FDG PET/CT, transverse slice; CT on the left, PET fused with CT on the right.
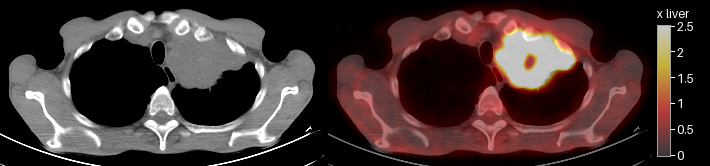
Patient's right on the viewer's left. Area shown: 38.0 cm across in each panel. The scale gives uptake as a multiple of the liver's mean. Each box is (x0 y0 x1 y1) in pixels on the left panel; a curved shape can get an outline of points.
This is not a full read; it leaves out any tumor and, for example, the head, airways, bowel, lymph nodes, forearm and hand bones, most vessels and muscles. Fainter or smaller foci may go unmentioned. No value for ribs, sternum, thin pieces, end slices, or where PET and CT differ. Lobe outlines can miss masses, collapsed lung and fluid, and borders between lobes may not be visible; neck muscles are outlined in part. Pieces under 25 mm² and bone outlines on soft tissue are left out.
Thoracic level.
Upper lobe of the left lung (172 64 258 124): about 0.2 x liver. Upper lobe of the right lung, (71 39 167 125), about 0.1 x liver. Right lobe of the thyroid at (152 33 158 38). The left paraspinal muscles are at (167 131 188 145). The right paraspinal muscles are at (132 129 157 146), about 0.5 x liver. The left clavicle is at (174 19 190 34). Right clavicle: (126 17 143 32). Left scapula at outline 286,87 296,87 297,91 283,97 280,107 268,122 265,132 273,138 261,141 255,134 241,134 230,143 234,131 254,130 262,126 276,110 282,90. Right scapula at outline 29,90 43,94 47,112 60,126 72,128 58,136 58,146 48,144 54,136 54,128 44,114 40,102 26,96 and (79 126 99 144). The sternum is at (166 14 178 23) and (144 18 149 21). Vertebrae (parts of three levels) (157 87 166 91) and (149 92 174 115) and outline 147,121 162,126 177,123 166,134 163,149 160,148 158,135 144,124 and (182 132 188 135): about 0.7 x liver. The right ribs are at (106 31 121 40) and (74 43 90 58) and (64 79 70 96) and (77 115 99 127). Left ribs: (195 30 211 41) and (227 40 244 54) and (255 63 263 77) and (253 90 264 108) and (184 121 230 132).
Increased uptake in the chest, left of the midline, next to the upper lobe of the left lung covers (166 28 247 89) (peak above the display maximum of 2.5 x liver).